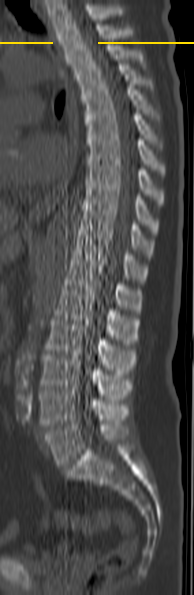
Sagittal CT along the spine; the yellow line, broken over the vertebra, marks the level of the next picture.
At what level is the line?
The slice is at T2.
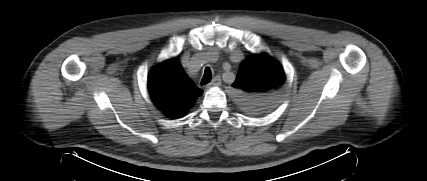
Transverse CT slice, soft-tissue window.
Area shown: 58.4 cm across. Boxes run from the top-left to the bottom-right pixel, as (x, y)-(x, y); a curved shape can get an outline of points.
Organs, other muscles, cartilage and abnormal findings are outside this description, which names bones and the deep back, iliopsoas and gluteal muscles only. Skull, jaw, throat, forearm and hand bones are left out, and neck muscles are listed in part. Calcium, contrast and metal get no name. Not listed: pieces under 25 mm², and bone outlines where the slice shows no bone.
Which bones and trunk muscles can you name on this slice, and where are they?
| Structure | Location |
|---|---|
| T2 | (203, 88)-(225, 107) |
| part of T3 | (220, 112)-(240, 127) and (189, 111)-(208, 126) |
| left rib 1 | (246, 34)-(264, 52) |
| left rib 2 | (283, 58)-(293, 82) |
| left rib 3 | outline (285, 103) (286, 105) (281, 113) (266, 124) (242, 123) (238, 115) (255, 119) (263, 118) (272, 114) |
| right rib 1 | (158, 38)-(179, 61) |
| right rib 2 | (137, 65)-(146, 99) |
| right rib 3 | (162, 114)-(193, 126) |
| sternum | (193, 24)-(235, 46) |
| left clavicle | (229, 38)-(236, 48) |
| right clavicle | (188, 35)-(201, 48) |
| left humerus | (340, 45)-(365, 73) |
| right humerus | (61, 55)-(85, 80) |
| left scapula | outline (333, 70) (341, 76) (334, 95) (324, 98) (304, 124) (278, 140) (278, 135) (283, 134) (286, 129) (291, 131) (313, 111) |
| right scapula | outline (101, 91) (105, 93) (118, 118) (124, 124) (133, 130) (138, 129) (139, 133) (150, 132) (156, 141) (132, 133) (118, 122) (115, 113) (110, 108) (101, 108) (94, 96) (95, 92) |
| left paraspinal muscles | (219, 123)-(242, 144) |
| right paraspinal muscles | (186, 123)-(211, 145) |